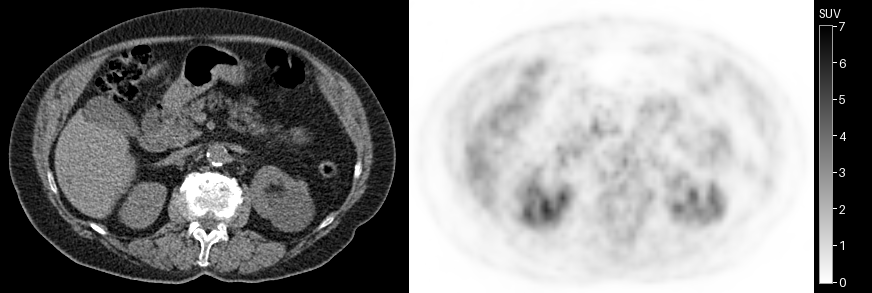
[18F]FDG PET/CT, transverse slice; left: CT; right: PET, darker meaning more uptake.
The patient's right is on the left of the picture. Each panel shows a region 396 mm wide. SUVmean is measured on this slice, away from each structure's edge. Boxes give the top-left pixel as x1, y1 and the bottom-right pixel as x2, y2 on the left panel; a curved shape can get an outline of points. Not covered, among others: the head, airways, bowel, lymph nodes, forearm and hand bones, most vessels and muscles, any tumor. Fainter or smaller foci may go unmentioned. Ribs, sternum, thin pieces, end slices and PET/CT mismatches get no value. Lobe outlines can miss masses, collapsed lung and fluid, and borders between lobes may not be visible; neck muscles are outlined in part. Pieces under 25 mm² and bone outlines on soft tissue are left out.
Abdomen.
Anatomy and uptake:
Gallbladder: x1=84 y1=96 x2=137 y2=135; SUVmean 1.9
Left kidney: x1=252 y1=165 x2=312 y2=228; SUVmean 2.5
Right kidney: x1=118 y1=182 x2=166 y2=228; SUVmean 3.5
Liver: x1=55 y1=112 x2=135 y2=217 and x1=149 y1=67 x2=160 y2=75; SUVmean 1.6
Pancreas: x1=166 y1=98 x2=205 y2=148 and x1=232 y1=102 x2=265 y2=134 and x1=207 y1=93 x2=217 y2=100; SUVmean 1.7
Stomach: x1=161 y1=45 x2=243 y2=114; SUVmean 0.2
Aorta: x1=207 y1=142 x2=228 y2=164; SUVmean 1.8
Inferior vena cava: x1=175 y1=147 x2=192 y2=157
Portal and splenic vein: x1=233 y1=124 x2=243 y2=131
Left deep back muscles: x1=212 y1=236 x2=277 y2=269; SUVmean 0.8
Right deep back muscles: x1=133 y1=235 x2=197 y2=268; SUVmean 0.7
Left psoas: x1=238 y1=189 x2=249 y2=223
Right psoas: x1=169 y1=195 x2=179 y2=220
Vertebrae (parts of two levels): x1=181 y1=173 x2=242 y2=217 and x1=187 y1=221 x2=199 y2=234 and x1=218 y1=224 x2=228 y2=240 and x1=193 y1=229 x2=220 y2=265; SUVmean 1.5
Right ribs: x1=47 y1=173 x2=55 y2=191 and x1=90 y1=224 x2=103 y2=233
Left ribs: x1=355 y1=162 x2=360 y2=175 and x1=321 y1=218 x2=332 y2=226
Increased uptake in or close to the right kidney lies at x1=116 y1=208 x2=122 y2=218, x1=132 y1=199 x2=145 y2=219 and x1=150 y1=193 x2=156 y2=203; highest among them: peak SUV 5.7 in this picture.